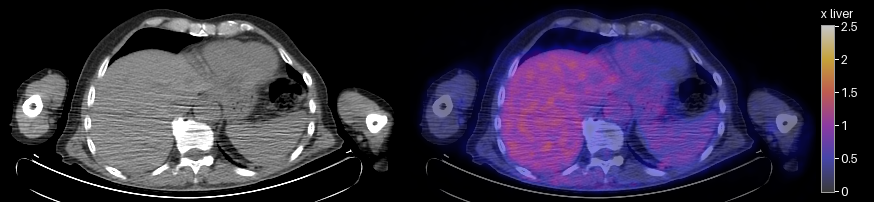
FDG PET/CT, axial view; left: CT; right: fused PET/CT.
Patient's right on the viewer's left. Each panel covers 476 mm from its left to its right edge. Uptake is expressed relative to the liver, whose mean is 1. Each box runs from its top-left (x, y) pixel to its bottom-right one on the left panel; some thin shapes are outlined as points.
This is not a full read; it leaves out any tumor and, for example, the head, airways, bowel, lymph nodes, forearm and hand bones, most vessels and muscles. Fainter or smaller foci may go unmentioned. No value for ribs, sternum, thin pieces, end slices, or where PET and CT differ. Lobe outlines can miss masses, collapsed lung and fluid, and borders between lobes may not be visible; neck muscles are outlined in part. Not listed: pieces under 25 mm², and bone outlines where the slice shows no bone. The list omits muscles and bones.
Lower chest and upper abdomen.
Anatomy and uptake:
Liver: (92, 49) to (213, 171); here 1.0 times the whole liver's mean
Left lower lobe: (287, 65) to (296, 78) and (224, 153) to (231, 161)
Right middle lobe: (111, 28) to (200, 60); mean uptake 0.2 times the liver's
Left upper lobe: (297, 72) to (302, 82)
Spleen: (227, 111) to (305, 162); mean uptake 0.7 times the liver's
Stomach: (223, 90) to (256, 120)
Myocardium: (243, 47) to (277, 83)
Left ventricle: (259, 57) to (267, 66)
Right ventricle: (201, 40) to (257, 73); mean uptake 0.6 times the liver's
Aorta: (193, 98) to (220, 121); mean uptake 0.7 times the liver's